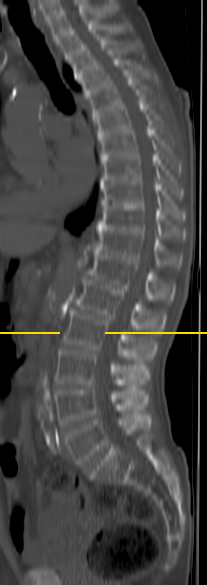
Sagittal CT along the spine; the yellow line, broken over the vertebra, marks the level of the next picture.
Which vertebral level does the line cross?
The line crosses the L2 vertebral body.
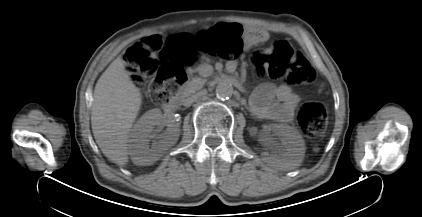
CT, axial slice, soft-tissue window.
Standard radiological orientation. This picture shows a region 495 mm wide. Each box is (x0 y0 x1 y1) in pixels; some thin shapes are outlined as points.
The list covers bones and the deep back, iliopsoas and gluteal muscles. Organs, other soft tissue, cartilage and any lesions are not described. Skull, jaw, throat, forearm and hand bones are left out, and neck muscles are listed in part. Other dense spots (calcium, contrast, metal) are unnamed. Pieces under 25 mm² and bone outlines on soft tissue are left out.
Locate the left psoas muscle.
At (237 117 243 141).
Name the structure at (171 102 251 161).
L2.
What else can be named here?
Right rib 11: (89 137 96 150)
Right rib 12: (121 169 128 173)
Right psoas muscle: (183 120 190 141)
Left rib 11: (326 138 333 150)
Right humerus: (13 130 53 163)
Right rib 10: (85 94 91 105)
Right paraspinal muscles: (140 160 206 194)
Left rib 10: (334 93 339 107)
Left humerus: (362 122 407 168)
Part of L1: (201 151 207 158) and (219 151 225 158) and (211 174 215 183)
Left paraspinal muscles: (220 159 279 193)
Left rib 12: (287 172 297 175)